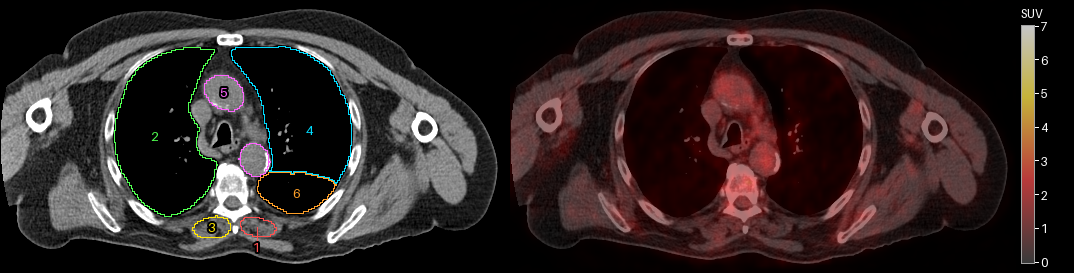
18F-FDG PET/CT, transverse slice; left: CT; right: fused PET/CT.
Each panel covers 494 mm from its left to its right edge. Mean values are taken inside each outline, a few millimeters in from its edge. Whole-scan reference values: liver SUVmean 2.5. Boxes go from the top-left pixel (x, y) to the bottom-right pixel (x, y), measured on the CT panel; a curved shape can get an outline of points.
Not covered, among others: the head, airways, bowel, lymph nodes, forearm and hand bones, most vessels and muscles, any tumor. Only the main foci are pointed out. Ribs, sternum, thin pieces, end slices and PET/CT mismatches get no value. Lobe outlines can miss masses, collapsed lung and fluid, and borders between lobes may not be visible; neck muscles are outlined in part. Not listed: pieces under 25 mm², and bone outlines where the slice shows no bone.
The slice passes through the chest.
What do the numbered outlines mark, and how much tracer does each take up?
1: left deep back muscles, SUVmean 0.7
2: right upper lobe, SUVmean 0.5, well below the liver
3: right deep back muscles, SUVmean 0.9
4: left upper lobe, SUVmean 0.5, well below the liver
5: aorta, SUVmean 1.8, below the liver
6: left lower lobe, SUVmean 0.5, well below the liver
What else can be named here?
Left humerus: (412, 112) to (436, 141); SUVmean 0.7
Right humerus: (26, 98) to (51, 131); SUVmean 0.8
Left scapula: outline (361, 204) (365, 207) (365, 211) (360, 218) (336, 240) (329, 241) (329, 234) (336, 231)
Right scapula: outline (89, 193) (93, 194) (106, 209) (118, 226) (118, 230) (112, 230) (99, 217) (90, 202); SUVmean 1.0
Sternum: (217, 34) to (242, 45)
Vertebrae (parts of two levels): (214, 166) to (251, 220) and (232, 226) to (237, 233); SUVmean 2.1
Right ribs: (124, 50) to (162, 77) and (104, 114) to (114, 140) and (107, 158) to (120, 185) and (209, 189) to (213, 196) and (129, 201) to (162, 223)
Left ribs: (298, 46) to (333, 69) and (349, 101) to (359, 128) and (349, 146) to (359, 174) and (312, 190) to (342, 219)